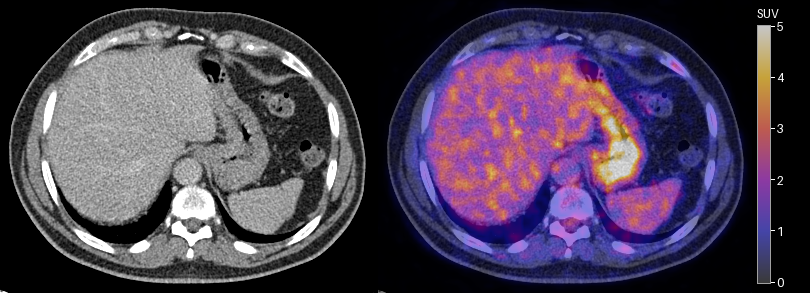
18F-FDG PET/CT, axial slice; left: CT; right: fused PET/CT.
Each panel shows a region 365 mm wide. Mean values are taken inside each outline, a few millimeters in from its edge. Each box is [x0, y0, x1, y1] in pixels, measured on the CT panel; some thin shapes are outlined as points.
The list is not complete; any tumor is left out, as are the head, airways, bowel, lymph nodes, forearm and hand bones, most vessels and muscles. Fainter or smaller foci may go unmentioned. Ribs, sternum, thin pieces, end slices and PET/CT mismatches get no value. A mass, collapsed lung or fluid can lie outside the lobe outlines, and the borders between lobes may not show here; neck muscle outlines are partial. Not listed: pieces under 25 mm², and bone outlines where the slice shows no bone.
Level of the lung bases and upper abdomen.
Anatomy and uptake:
- Liver: [48, 45, 215, 222]; SUVmean 2.4
- Left lower lobe: outline 219,203 227,216 245,231 260,235 290,234 286,238 269,242 251,242 237,238 228,230
- Right lower lobe: outline 167,185 170,199 163,219 149,234 135,242 97,238 68,213 62,202 62,197 80,218 93,225 130,225 150,213; SUVmean 1.1, below the liver
- Spleen: [228, 177, 303, 233]; SUVmean 2.2, similar to the liver
- Stomach: [196, 55, 269, 190]; SUVmean 3.8; within 1 cm of its outline or inside it: peak above SUV 5, the top of the scale
- Aorta: [174, 158, 201, 184]; SUVmean 1.7, below the liver
- Inferior vena cava: [160, 154, 173, 165]
- Left deep back muscles: [196, 240, 244, 265]; SUVmean 0.8
- Right deep back muscles: [139, 237, 186, 264]; SUVmean 1.1
- Vertebrae (parts of three levels): [173, 197, 213, 217] and [173, 222, 184, 228] and [199, 225, 209, 230] and [173, 226, 210, 245] and [188, 249, 192, 256]
- Right ribs: [76, 43, 93, 62] and [43, 91, 55, 128] and [42, 160, 56, 202] and [74, 229, 112, 251] and [130, 241, 149, 251]
- Left ribs: [282, 52, 309, 74] and [328, 103, 338, 134] and [328, 160, 335, 187] and [290, 215, 320, 242] and [236, 243, 256, 253]